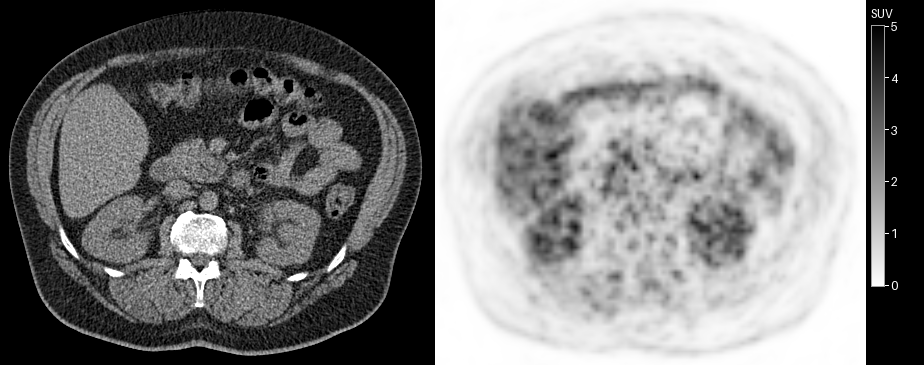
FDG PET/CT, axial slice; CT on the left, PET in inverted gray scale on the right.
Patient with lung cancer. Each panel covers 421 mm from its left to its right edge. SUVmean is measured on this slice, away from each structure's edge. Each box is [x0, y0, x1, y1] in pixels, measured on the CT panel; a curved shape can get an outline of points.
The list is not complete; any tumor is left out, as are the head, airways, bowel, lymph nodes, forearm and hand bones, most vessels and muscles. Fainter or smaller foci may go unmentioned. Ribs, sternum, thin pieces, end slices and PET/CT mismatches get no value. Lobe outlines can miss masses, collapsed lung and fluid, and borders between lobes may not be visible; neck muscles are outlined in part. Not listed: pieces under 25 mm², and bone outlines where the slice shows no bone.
Abdomen.
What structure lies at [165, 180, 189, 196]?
Inferior vena cava, SUVmean about 2.6, similar to the liver.
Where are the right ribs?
At [59, 224, 77, 256] and [105, 267, 120, 276].
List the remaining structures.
Left deep back muscles: [207, 272, 283, 322]; SUVmean about 1.1
Right kidney: [82, 195, 149, 262]; SUVmean about 2.9, above the liver
Right psoas: [159, 223, 169, 256]
Vertebrae (parts of two levels): [172, 212, 226, 253] and [175, 258, 189, 277] and [210, 260, 220, 277] and outline 188,266 198,274 207,267 211,267 212,277 204,281 201,291 203,300 201,307 196,305 198,289 195,280 189,276 185,277 185,269; SUVmean about 1.5
Liver: [59, 84, 147, 217]; SUVmean about 2.5
Left psoas: [230, 223, 241, 257]
Left ribs: [329, 246, 344, 270] and [288, 272, 306, 280]
Pancreas: [172, 140, 217, 179]; SUVmean about 2.3, similar to the liver
Left kidney: [256, 200, 320, 265]; SUVmean about 2.8, similar to the liver
Aorta: [199, 191, 217, 210]; SUVmean about 2.0, below the liver
Right deep back muscles: [115, 275, 194, 319]; SUVmean about 1.4
Increased uptake in or close to the right kidney lies at [136, 224, 142, 230]; peak SUV 4.5 in this picture.